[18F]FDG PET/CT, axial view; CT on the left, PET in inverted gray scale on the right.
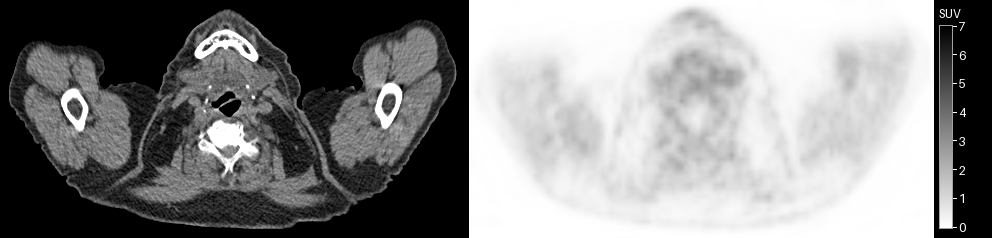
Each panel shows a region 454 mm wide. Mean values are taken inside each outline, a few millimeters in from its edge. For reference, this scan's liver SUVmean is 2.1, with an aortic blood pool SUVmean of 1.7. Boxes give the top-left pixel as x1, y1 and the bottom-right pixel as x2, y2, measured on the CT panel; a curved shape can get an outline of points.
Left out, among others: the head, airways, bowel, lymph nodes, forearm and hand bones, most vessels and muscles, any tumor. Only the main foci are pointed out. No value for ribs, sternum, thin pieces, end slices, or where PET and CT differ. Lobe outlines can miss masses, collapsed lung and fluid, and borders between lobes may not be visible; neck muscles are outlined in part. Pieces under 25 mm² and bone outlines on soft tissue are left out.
Level of the middle cervical spine.
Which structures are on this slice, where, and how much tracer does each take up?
[{"structure": "left deep back muscles (part)", "location": "x1=238 y1=158 x2=264 y2=186", "uptake": "SUVmean 1.1"}, {"structure": "right deep back muscles (part)", "location": "x1=188 y1=160 x2=216 y2=185", "uptake": "SUVmean 1.4"}, {"structure": "left humerus", "location": "x1=376 y1=82 x2=401 y2=128", "uptake": "SUVmean 0.9"}, {"structure": "right humerus", "location": "x1=61 y1=88 x2=87 y2=130", "uptake": "SUVmean 1.1"}, {"structure": "cervical vertebra", "location": "x1=198 y1=124 x2=257 y2=174", "uptake": "SUVmean 1.4"}]